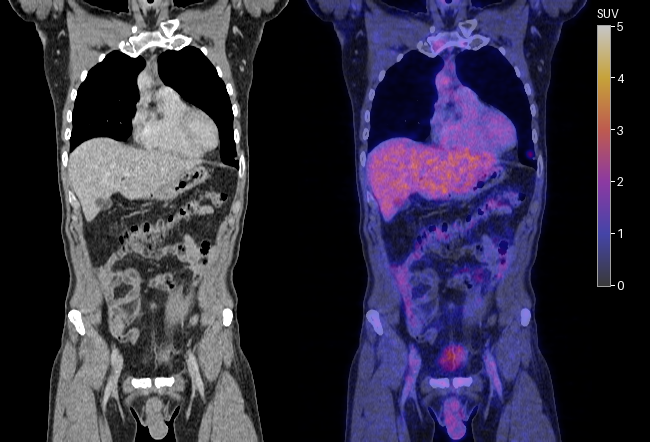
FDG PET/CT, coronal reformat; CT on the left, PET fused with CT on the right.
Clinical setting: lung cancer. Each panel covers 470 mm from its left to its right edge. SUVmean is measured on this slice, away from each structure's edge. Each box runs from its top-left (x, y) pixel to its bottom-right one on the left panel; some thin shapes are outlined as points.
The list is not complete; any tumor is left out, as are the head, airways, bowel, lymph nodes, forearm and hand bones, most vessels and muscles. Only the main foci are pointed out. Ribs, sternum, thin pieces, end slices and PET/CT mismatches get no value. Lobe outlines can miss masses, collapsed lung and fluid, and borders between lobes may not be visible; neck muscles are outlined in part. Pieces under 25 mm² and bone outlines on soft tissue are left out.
The plane lies in the front part of the trunk.
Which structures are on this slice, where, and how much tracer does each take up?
Outlined structures:
- Gallbladder: (97, 199) to (111, 209)
- Liver: (68, 139) to (198, 220); SUVmean about 2.2
- Left lower lobe: (220, 139) to (227, 145)
- Right lower lobe: (70, 146) to (73, 151)
- Right middle lobe: (70, 97) to (135, 147); SUVmean about 0.4
- Left upper lobe: outline (184, 47) (192, 47) (201, 52) (215, 69) (218, 78) (225, 86) (225, 93) (232, 114) (231, 128) (234, 144) (234, 151) (230, 149) (228, 156) (237, 161) (237, 166) (230, 166) (222, 162) (221, 146) (225, 146) (228, 140) (220, 138) (218, 125) (210, 114) (183, 98) (170, 85) (161, 80) (158, 72) (158, 58) (163, 52) (180, 51); SUVmean about 0.3
- Right upper lobe: (77, 52) to (144, 100); SUVmean about 0.3
- Stomach: (149, 167) to (207, 199); SUVmean about 1.2
- Myocardium: (180, 109) to (219, 153); SUVmean about 1.4
- Right atrium: (131, 101) to (145, 132); SUVmean about 1.2
- Left ventricle: (189, 114) to (214, 147); SUVmean about 1.6
- Right ventricle: (142, 96) to (202, 158); SUVmean about 1.5
- Aorta: (137, 71) to (149, 91)
- Left external iliac or femoral artery: outline (189, 352) (196, 361) (202, 382) (200, 387) (196, 383) (193, 365) (189, 360)
- Right femoral artery: (105, 376) to (111, 392)
- Right external iliac or femoral artery: (111, 348) to (116, 364)
- Left external iliac or femoral vein: (188, 363) to (195, 383)
- Right external iliac or femoral vein: (112, 356) to (122, 387); SUVmean about 1.3
- Portal and splenic vein: (123, 172) to (130, 177)
- Pulmonary artery: (158, 86) to (176, 96); SUVmean about 1.3
- Left iliopsoas: (198, 320) to (225, 379); SUVmean about 0.7
- Right iliopsoas: (84, 328) to (110, 387); SUVmean about 0.8
- Left pubic bone near the pubic tubercle: (155, 378) to (173, 387); SUVmean about 1.5
- Left ilium: (222, 309) to (231, 325)
- Right ilium: (68, 309) to (83, 332); SUVmean about 1.1
- Right pubic bone near the pubic tubercle: (131, 378) to (150, 387); SUVmean about 1.4
- Left clavicle: (161, 19) to (177, 36); SUVmean about 0.7
- Right clavicle: (132, 26) to (135, 33)
- Sternum: (131, 32) to (169, 55)
- Right ribs: (120, 43) to (124, 51) and (99, 54) to (104, 61) and (81, 71) to (86, 81) and (71, 90) to (76, 100) and (67, 110) to (71, 121) and (65, 129) to (70, 139) and (62, 154) to (66, 166) and (69, 191) to (72, 199)
- Left ribs: (176, 36) to (188, 50) and (201, 49) to (206, 53) and (216, 67) to (221, 76) and (226, 84) to (231, 95) and (232, 105) to (236, 115) and (234, 131) to (237, 143) and (238, 155) to (243, 177)